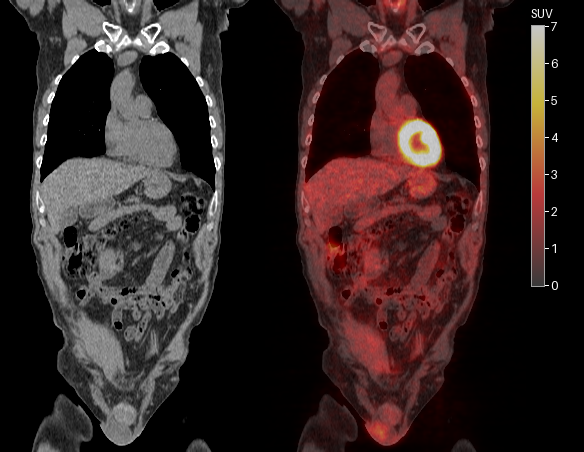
FDG PET/CT, coronal slice; CT on the left, PET fused with CT on the right.
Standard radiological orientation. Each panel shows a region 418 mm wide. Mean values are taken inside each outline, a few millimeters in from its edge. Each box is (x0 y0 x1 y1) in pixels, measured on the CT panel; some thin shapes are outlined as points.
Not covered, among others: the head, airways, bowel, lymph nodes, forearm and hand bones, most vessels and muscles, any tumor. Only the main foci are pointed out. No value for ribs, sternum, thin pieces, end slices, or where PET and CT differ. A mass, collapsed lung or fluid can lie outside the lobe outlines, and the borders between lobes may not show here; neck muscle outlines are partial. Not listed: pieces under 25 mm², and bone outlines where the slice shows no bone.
The plane lies in the front part of the trunk.
| Structure | Location | Uptake |
|---|---|---|
| gallbladder | (60 206 76 228) | SUVmean 1.5 |
| liver | (41 159 152 233) | SUVmean 1.9 |
| left lower lobe | (194 171 214 188) | - |
| right lower lobe | (41 173 47 179) | - |
| right middle lobe | (41 111 106 172) | SUVmean 0.4 |
| left upper lobe | (139 54 215 172) | SUVmean 0.4 |
| right upper lobe | (50 51 112 115) | SUVmean 0.4 |
| pancreas | (127 195 145 209) | - |
| stomach | (143 171 170 198) and (82 199 113 217) | SUVmean 2.0 |
| myocardium | (135 118 178 168) | above SUV 7, the top of the scale |
| right atrium | (102 107 123 157) | SUVmean 1.3 |
| left ventricle | (143 126 171 162) | SUVmean 6.4 |
| right ventricle | (121 124 139 162) | SUVmean 2.0 |
| aorta | (110 73 134 119) | SUVmean 1.5 |
| main pulmonary artery | (135 96 150 119) | SUVmean 1.4 |
| left clavicle | (141 24 159 44) | SUVmean 0.8 |
| right clavicle | (102 23 120 42) | SUVmean 1.0 |
| sternum | (115 36 129 48) and (134 38 142 46) | - |
| right ribs | (95 41 103 52) and (72 56 78 63) and (55 75 61 83) and (48 94 54 102) and (43 116 48 125) and (41 135 45 145) and (37 158 40 168) and (36 191 44 211) | - |
| left ribs | (162 43 169 53) and (181 58 187 67) and (196 77 202 85) and (205 96 211 106) and (209 116 214 127) and (210 137 216 147) and (215 158 219 170) and (209 191 215 213) | - |
Focal uptake in the lower neck, near the midline, at (127 0 139 7): peak SUV 3.2 in this picture.